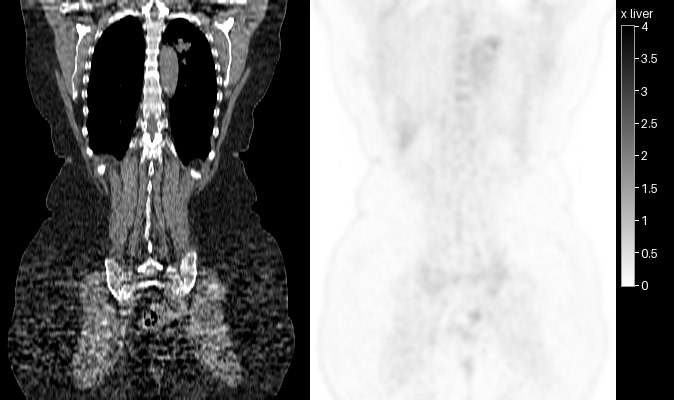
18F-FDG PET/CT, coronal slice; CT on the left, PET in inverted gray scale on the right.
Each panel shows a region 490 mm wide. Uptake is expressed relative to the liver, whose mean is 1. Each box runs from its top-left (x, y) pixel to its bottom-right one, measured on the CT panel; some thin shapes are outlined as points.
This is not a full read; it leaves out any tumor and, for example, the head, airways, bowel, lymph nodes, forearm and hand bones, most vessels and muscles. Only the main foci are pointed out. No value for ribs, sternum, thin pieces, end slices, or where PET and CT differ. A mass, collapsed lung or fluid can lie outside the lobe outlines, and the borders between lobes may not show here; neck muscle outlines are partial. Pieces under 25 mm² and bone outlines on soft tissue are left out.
The plane lies in the back part of the trunk.
[{"structure": "left lower lobe", "location": "(170, 66) to (216, 161)", "uptake": "mean uptake 0.3 times the liver's"}, {"structure": "right lower lobe", "location": "(86, 66) to (142, 158)", "uptake": "mean uptake 0.3 times the liver's"}, {"structure": "left upper lobe", "location": "(163, 19) to (213, 74)", "uptake": "mean uptake 0.3 times the liver's"}, {"structure": "right upper lobe", "location": "(91, 16) to (144, 77)", "uptake": "mean uptake 0.3 times the liver's"}, {"structure": "aorta", "location": "(160, 47) to (178, 96)", "uptake": "mean uptake 0.8 times the liver's"}, {"structure": "left deep back muscles", "location": "(152, 159) to (189, 258) and (164, 0) to (169, 2)", "uptake": "mean uptake 0.3 times the liver's"}, {"structure": "right deep back muscles", "location": "(108, 159) to (146, 265) and (137, 0) to (146, 2)", "uptake": "mean uptake 0.3 times the liver's"}, {"structure": "left gluteus maximus", "location": "(187, 269) to (236, 380)", "uptake": "mean uptake 0.3 times the liver's"}, {"structure": "right gluteus maximus", "location": "(74, 272) to (121, 386)", "uptake": "mean uptake 0.3 times the liver's"}, {"structure": "left ilium", "location": "(180, 253) to (195, 293)", "uptake": "mean uptake 0.6 times the liver's"}, {"structure": "right ilium", "location": "(105, 259) to (123, 296)", "uptake": "mean uptake 0.5 times the liver's"}, {"structure": "sacrum", "location": "(121, 259) to (181, 296)", "uptake": "mean uptake 0.5 times the liver's"}, {"structure": "left clavicle", "location": "(221, 0) to (224, 2)"}, {"structure": "right clavicle", "location": "(83, 3) to (90, 8)"}, {"structure": "left scapula", "location": "outline (227, 19) (233, 19) (233, 24) (230, 30) (227, 31) (228, 40) (230, 41) (230, 65) (228, 80) (227, 83) (224, 83) (229, 65) (229, 44) (223, 31) (219, 27) (216, 27) (216, 25) (217, 22) (218, 25) (222, 25) and (230, 0) to (246, 5)", "uptake": "mean uptake 0.3 times the liver's"}, {"structure": "right scapula", "location": "outline (77, 25) (85, 25) (85, 27) (86, 28) (89, 28) (89, 30) (88, 31) (88, 33) (86, 33) (85, 34) (85, 36) (83, 36) (82, 37) (82, 40) (81, 40) (80, 41) (80, 43) (79, 43) (78, 44) (78, 46) (77, 47) (77, 58) (76, 59) (76, 71) (75, 72) (74, 77) (73, 77) (72, 78) (72, 80) (73, 81) (73, 86) (74, 87) (74, 90) (75, 91) (76, 91) (76, 96) (73, 96) (73, 91) (72, 90) (72, 75) (73, 75) (74, 74) (74, 72) (75, 71) (75, 56) (76, 55) (76, 47) (77, 46) (78, 41) (79, 40) (79, 37) (78, 36) (78, 31) (77, 30) and (61, 3) to (78, 11)", "uptake": "mean uptake 0.3 times the liver's"}, {"structure": "vertebrae (parts of 17 levels)", "location": "(143, 3) to (151, 8) and (157, 3) to (166, 8) and (142, 9) to (167, 24) and (146, 28) to (160, 40) and (147, 37) to (159, 52) and (146, 53) to (156, 65) and (145, 66) to (157, 74) and (143, 75) to (159, 90) and (143, 91) to (161, 105) and (143, 106) to (160, 118) and (142, 119) to (146, 130) and (157, 122) to (161, 130) and (139, 134) to (164, 158) and (141, 156) to (143, 161) and (159, 156) to (162, 161) and (149, 162) to (153, 174) and (147, 181) to (151, 193) and (146, 197) to (149, 211) and (146, 212) to (149, 227) and (145, 228) to (148, 240) and (148, 241) to (151, 252)", "uptake": "mean uptake 0.7 times the liver's"}, {"structure": "right ribs", "location": "(109, 9) to (140, 21) and (143, 25) to (145, 30) and (95, 31) to (101, 40) and (89, 47) to (93, 55) and (86, 62) to (90, 68) and (83, 75) to (87, 83) and (82, 91) to (86, 99) and (83, 106) to (87, 115) and (138, 119) to (141, 124) and (83, 128) to (86, 136) and (130, 137) to (136, 146) and (87, 150) to (91, 155) and (98, 166) to (104, 174)"}, {"structure": "left ribs", "location": "(169, 12) to (199, 24) and (206, 34) to (212, 40) and (212, 50) to (216, 55) and (215, 66) to (219, 71) and (217, 78) to (221, 83) and (217, 94) to (221, 102) and (214, 109) to (219, 118) and (162, 119) to (167, 127) and (213, 128) to (217, 136) and (167, 137) to (175, 152) and (209, 150) to (213, 158) and (192, 172) to (200, 177)"}]